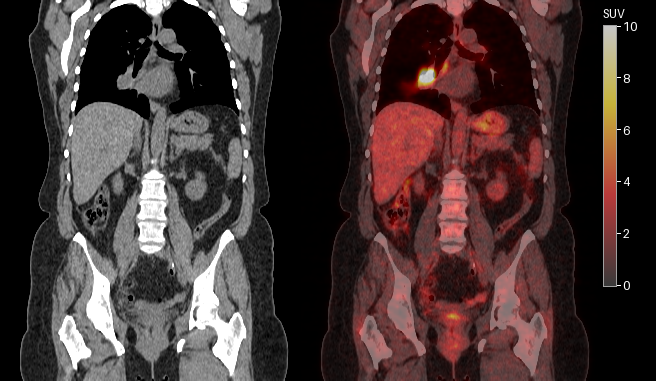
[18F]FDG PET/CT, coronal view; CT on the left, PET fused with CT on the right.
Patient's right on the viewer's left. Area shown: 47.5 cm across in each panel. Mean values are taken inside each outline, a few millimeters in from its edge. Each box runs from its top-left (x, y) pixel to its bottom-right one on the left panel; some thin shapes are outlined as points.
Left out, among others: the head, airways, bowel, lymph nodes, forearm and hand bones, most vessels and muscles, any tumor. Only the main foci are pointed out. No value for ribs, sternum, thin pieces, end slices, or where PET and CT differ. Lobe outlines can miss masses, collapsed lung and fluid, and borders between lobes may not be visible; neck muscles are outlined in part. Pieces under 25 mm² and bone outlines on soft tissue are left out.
The plane lies in the middle of the trunk.
Left adrenal gland at (169, 143) to (177, 162). The right adrenal gland is at (130, 152) to (133, 157) and (137, 143) to (139, 151). Left kidney, (184, 171) to (206, 200), SUVmean 2.6. Right kidney: (111, 171) to (123, 194). Liver (70, 103) to (141, 204): SUVmean 3.2. Left lower lobe, (170, 51) to (237, 113), SUVmean 0.7. The right lower lobe is at outline (100, 60) (109, 60) (110, 62) (121, 60) (111, 69) (108, 76) (102, 76) (97, 81) (100, 93) (105, 98) (129, 94) (130, 92) (135, 92) (136, 99) (138, 96) (144, 96) (149, 109) (147, 117) (143, 117) (132, 108) (111, 100) (92, 100) (84, 104) (75, 113) (81, 75) (86, 72) (90, 64), SUVmean 0.6. Left upper lobe, (163, 2) to (224, 53) and (175, 54) to (190, 68), SUVmean 0.6. Right upper lobe, (81, 6) to (151, 74), SUVmean 0.7. Pancreas (175, 135) to (210, 151): SUVmean 2.3. Spleen (227, 137) to (240, 177): SUVmean 2.3. Stomach (170, 111) to (208, 134): SUVmean 3.9. Left atrium (140, 68) to (169, 93): SUVmean 1.6. Aorta (150, 103) to (165, 155) and (159, 28) to (175, 44): SUVmean 2.3. The left iliac vein is at (156, 248) to (171, 262) and (176, 263) to (185, 284), SUVmean 1.2. The right iliac vein is at outline (133, 240) (136, 242) (136, 252) (123, 275) (119, 275) (120, 268) (125, 264) (130, 254). Inferior vena cava at (136, 131) to (138, 136). The portal and splenic vein is at (177, 150) to (180, 153). Pulmonary artery (170, 45) to (185, 53): SUVmean 2.0. Left gluteus medius (221, 240) to (246, 311): SUVmean 1.1. Right gluteus medius, (57, 242) to (85, 320), SUVmean 1.0. Left gluteus minimus, (213, 265) to (229, 312), SUVmean 1.5. Right gluteus minimus (72, 268) to (93, 314): SUVmean 1.4. Left iliopsoas outline (169, 184) (171, 184) (175, 193) (177, 209) (185, 221) (191, 236) (190, 260) (193, 261) (199, 251) (208, 250) (211, 244) (216, 242) (216, 249) (212, 258) (195, 279) (191, 279) (186, 275) (172, 249) (168, 232) (169, 218) (167, 211) (170, 200) (168, 194): SUVmean 1.1. Right iliopsoas outline (133, 193) (136, 201) (136, 211) (132, 245) (124, 264) (116, 270) (112, 279) (108, 279) (96, 266) (87, 244) (92, 244) (103, 257) (110, 259) (114, 263) (117, 262) (117, 255) (113, 247) (115, 229) (119, 224) (124, 206): SUVmean 1.1. Left ilium and acetabulum outline (225, 229) (228, 229) (232, 237) (224, 244) (212, 270) (212, 294) (217, 300) (217, 305) (215, 307) (202, 307) (198, 312) (198, 318) (205, 323) (204, 327) (194, 326) (189, 329) (192, 297) (194, 296) (194, 280) (213, 260) (218, 249) (219, 240): SUVmean 1.4. Left inferior pubic (ischiopubic) ramus and ischium at (177, 338) to (184, 352). Right ilium, acetabulum and ischium outline (76, 233) (80, 233) (85, 238) (85, 245) (92, 262) (108, 280) (108, 303) (112, 329) (116, 341) (120, 343) (123, 349) (119, 356) (115, 352) (113, 343) (106, 339) (95, 326) (87, 312) (87, 304) (94, 288) (94, 274) (86, 256) (86, 251) (76, 239) (73, 239): SUVmean 1.3. Left femur (196, 302) to (245, 374): SUVmean 1.3. The right femur is at (59, 315) to (89, 367), SUVmean 1.3. The left humerus is at (237, 0) to (248, 1). Left scapula, (229, 0) to (245, 14), SUVmean 1.5. Right scapula outline (85, 0) (89, 0) (89, 7) (86, 12) (78, 17) (72, 28) (65, 74) (61, 63) (62, 47) (70, 33) (73, 9) (81, 6) and (56, 0) to (61, 1): SUVmean 1.1. Vertebrae (parts of 7 levels), (145, 0) to (162, 12) and (150, 11) to (158, 16) and (144, 161) to (163, 177) and (139, 180) to (165, 198) and (137, 201) to (165, 219) and (138, 221) to (165, 241) and (140, 246) to (158, 252), SUVmean 2.8. Right ribs at (111, 0) to (143, 7) and (94, 13) to (99, 20) and (84, 30) to (88, 38) and (81, 47) to (85, 55) and (75, 66) to (79, 72) and (74, 83) to (77, 91) and (71, 101) to (74, 110) and (68, 126) to (71, 134) and (64, 150) to (67, 157) and (67, 173) to (69, 179). The left ribs are at (164, 0) to (167, 5) and (184, 0) to (196, 5) and (208, 11) to (214, 18) and (219, 26) to (224, 35) and (225, 43) to (228, 50) and (229, 60) to (233, 67) and (232, 79) to (236, 87) and (235, 99) to (240, 108) and (241, 124) to (243, 134) and (243, 150) to (246, 157) and (243, 175) to (245, 181).
On PET there is increased uptake at (105, 180) to (107, 183), in or next to the right kidney (peak SUV 5.5 in this picture).
There is a focus of increased uptake in the right lung field (peak above SUV 10, the top of the scale), at (114, 68) to (135, 87). Focal uptake in the chest, near the midline, at (141, 62) to (146, 72): peak SUV 6.6 in this picture.
Further areas of uptake in the abdomen or pelvis: (146, 313) to (156, 318); peak SUV 6.6 in this picture.